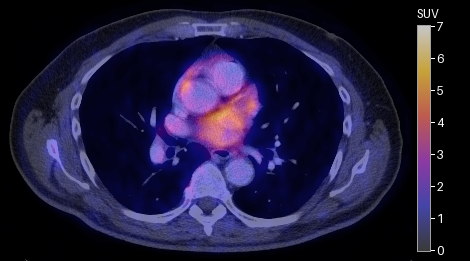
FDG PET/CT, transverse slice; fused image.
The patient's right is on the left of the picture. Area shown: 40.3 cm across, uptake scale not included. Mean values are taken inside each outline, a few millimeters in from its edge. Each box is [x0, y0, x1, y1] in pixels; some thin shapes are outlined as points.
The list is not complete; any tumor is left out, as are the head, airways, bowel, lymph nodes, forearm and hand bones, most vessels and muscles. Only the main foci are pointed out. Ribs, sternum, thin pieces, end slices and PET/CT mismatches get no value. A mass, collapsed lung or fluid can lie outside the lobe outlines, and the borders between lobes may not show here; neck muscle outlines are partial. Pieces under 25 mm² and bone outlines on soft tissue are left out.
Thoracic level.
| Structure | Location | Uptake |
|---|---|---|
| lower lobe of the left lung | [233, 139, 338, 217] | mean SUV 0.5 |
| lower lobe of the right lung | [87, 138, 209, 214] | mean SUV 0.6 |
| middle lobe of the right lung | [79, 56, 178, 146] | mean SUV 0.4 |
| upper lobe of the left lung | [218, 38, 343, 146] | mean SUV 0.5 |
| upper lobe of the right lung | outline 204,36 211,40 180,75 178,67 166,58 118,55 138,44 and [84, 139, 94, 148] | mean SUV 0.5 |
| left atrium | [201, 110, 243, 143] | mean SUV 3.8 |
| right atrium | [175, 82, 180, 92] | - |
| aorta | [181, 81, 217, 112] and [225, 159, 254, 186] | mean SUV 1.9 |
| pulmonary trunk | [210, 59, 243, 94] | mean SUV 2.0 |
| left paraspinal muscles | [215, 219, 252, 238] | mean SUV 0.9 |
| right paraspinal muscles | [167, 218, 201, 237] | mean SUV 0.9 |
| left scapula | outline 366,151 368,151 368,157 364,169 353,176 351,185 332,195 332,191 339,189 349,181 354,165 | - |
| right scapula | [47, 139, 88, 188] | - |
| sternum | [192, 23, 226, 35] | - |
| vertebrae (parts of three levels) | [188, 164, 227, 200] and [192, 206, 201, 212] and [213, 206, 224, 212] and [190, 210, 224, 226] and [204, 227, 211, 234] | mean SUV 1.3 |
| right ribs | [82, 56, 109, 81] and [71, 93, 80, 109] and [73, 119, 80, 140] and [81, 152, 97, 186] and outline 186,193 190,200 188,207 162,223 131,217 125,212 126,210 141,215 166,213 181,205 | - |
| left ribs | [305, 53, 332, 74] and [339, 87, 349, 103] and [342, 116, 351, 135] and [330, 152, 341, 180] and outline 229,195 240,211 256,218 297,217 291,222 277,225 249,226 225,205 225,199 | - |